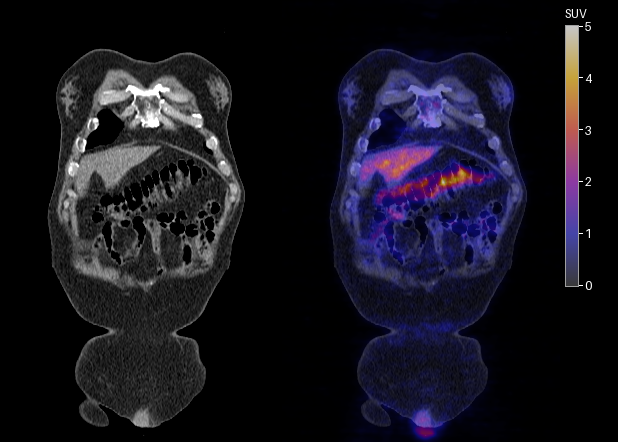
[18F]FDG PET/CT, coronal reformat; left: CT; right: fused PET/CT.
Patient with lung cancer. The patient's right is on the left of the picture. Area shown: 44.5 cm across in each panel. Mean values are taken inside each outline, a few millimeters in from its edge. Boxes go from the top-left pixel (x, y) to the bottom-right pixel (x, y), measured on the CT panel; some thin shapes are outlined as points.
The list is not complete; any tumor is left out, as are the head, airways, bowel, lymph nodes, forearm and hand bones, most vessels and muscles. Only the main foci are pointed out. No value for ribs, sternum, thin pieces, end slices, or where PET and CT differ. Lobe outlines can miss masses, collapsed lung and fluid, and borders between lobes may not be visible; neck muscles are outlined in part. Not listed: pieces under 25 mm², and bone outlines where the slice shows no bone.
The plane lies in the front part of the trunk.
On this slice:
- Liver: (75, 146) to (159, 196); SUVmean 2.2
- Right middle lobe: (86, 109) to (121, 147); SUVmean 0.3, well below the liver
- Left upper lobe: (204, 146) to (210, 153)
- Sternum: (133, 84) to (160, 126)
- Right ribs: (87, 118) to (96, 128) and (75, 139) to (84, 149) and (68, 161) to (73, 173)